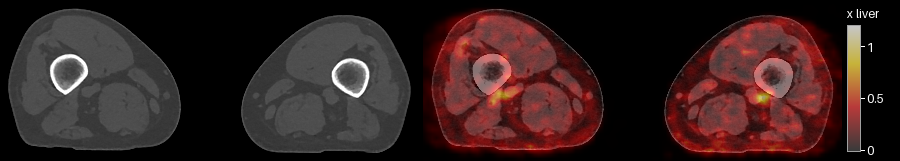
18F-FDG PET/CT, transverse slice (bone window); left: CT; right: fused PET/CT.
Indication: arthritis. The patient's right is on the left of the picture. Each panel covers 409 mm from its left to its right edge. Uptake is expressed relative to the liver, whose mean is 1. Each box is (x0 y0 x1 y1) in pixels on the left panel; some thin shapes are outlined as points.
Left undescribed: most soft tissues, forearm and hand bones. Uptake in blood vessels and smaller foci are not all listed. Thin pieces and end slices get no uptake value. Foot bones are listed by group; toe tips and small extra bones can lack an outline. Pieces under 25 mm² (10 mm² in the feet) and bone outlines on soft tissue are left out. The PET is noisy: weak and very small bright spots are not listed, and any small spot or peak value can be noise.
Thigh level.
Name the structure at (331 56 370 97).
Left femur, mean uptake 0.1 times the liver's.
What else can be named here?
Right femur: (50 53 87 94); mean uptake 0.1 times the liver's